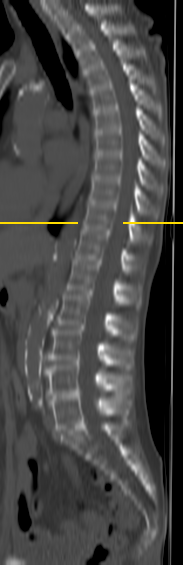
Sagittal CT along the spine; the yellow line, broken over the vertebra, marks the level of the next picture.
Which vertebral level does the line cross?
The line runs through the body of T11.
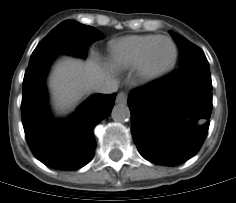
Transverse CT slice, soft-tissue window.
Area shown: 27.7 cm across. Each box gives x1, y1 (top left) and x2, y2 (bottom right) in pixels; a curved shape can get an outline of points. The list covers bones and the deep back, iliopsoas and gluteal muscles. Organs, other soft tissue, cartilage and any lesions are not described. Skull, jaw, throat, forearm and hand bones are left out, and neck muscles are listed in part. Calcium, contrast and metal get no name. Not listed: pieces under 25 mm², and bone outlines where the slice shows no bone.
| Structure | Location |
|---|---|
| T11 | x1=93 y1=124 x2=139 y2=170 |
| left rib 6 | x1=203 y1=49 x2=212 y2=63 |
| left rib 7 | x1=211 y1=76 x2=216 y2=87 |
| left rib 8 | x1=213 y1=97 x2=216 y2=106 |
| left rib 9 | x1=208 y1=120 x2=213 y2=137 |
| left rib 10 | x1=180 y1=156 x2=197 y2=168 |
| left rib 11 | x1=133 y1=149 x2=150 y2=164 |
| right rib 6 | x1=28 y1=40 x2=37 y2=55 |
| right rib 7 | x1=19 y1=71 x2=23 y2=83 |
| right rib 8 | x1=17 y1=95 x2=21 y2=107 |
| right rib 9 | x1=19 y1=123 x2=24 y2=139 |
| right rib 10 | x1=33 y1=159 x2=53 y2=173 |
| right rib 11 | x1=80 y1=160 x2=95 y2=171 |
| left paraspinal muscles | x1=121 y1=167 x2=164 y2=182 |
| right paraspinal muscles | x1=78 y1=169 x2=114 y2=183 |